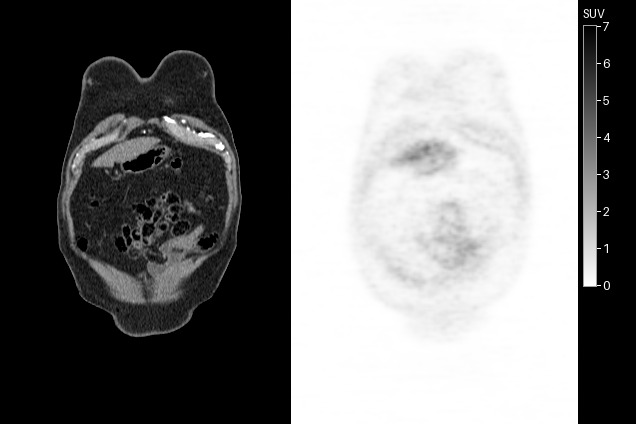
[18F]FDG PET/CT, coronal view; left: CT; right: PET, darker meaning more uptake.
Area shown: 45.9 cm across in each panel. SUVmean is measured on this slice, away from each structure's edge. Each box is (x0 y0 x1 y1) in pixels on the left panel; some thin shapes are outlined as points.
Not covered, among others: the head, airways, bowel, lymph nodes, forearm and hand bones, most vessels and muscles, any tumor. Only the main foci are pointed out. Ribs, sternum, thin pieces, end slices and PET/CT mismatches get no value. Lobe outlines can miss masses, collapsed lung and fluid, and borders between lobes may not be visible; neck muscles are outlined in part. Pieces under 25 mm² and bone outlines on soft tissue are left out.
The plane lies in the front part of the trunk.
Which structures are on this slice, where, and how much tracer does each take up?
The liver is at (91 137 159 166), mean SUV 2.2. Stomach with its contents (121 144 170 173): mean SUV 1.6.